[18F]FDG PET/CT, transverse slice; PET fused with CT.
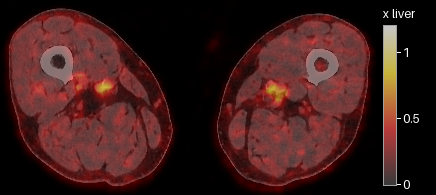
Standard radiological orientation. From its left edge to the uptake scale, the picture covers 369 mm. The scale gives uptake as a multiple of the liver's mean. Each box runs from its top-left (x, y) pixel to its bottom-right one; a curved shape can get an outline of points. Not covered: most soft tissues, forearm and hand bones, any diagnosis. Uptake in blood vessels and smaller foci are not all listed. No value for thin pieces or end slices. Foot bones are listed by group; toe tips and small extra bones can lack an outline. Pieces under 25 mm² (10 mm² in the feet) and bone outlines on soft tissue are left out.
Thighs.
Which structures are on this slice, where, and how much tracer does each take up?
Outlined structures:
Left femur: (305, 46) to (338, 84); mean uptake 0.1 times the liver's
Right femur: (40, 43) to (73, 82); mean uptake 0.1 times the liver's